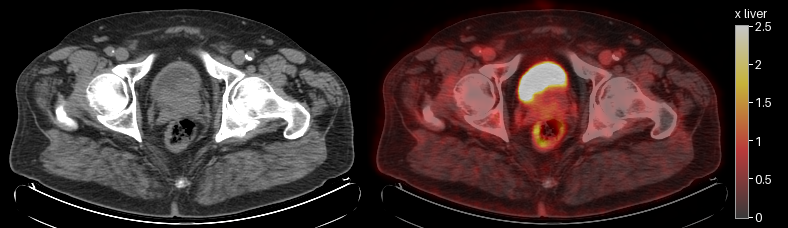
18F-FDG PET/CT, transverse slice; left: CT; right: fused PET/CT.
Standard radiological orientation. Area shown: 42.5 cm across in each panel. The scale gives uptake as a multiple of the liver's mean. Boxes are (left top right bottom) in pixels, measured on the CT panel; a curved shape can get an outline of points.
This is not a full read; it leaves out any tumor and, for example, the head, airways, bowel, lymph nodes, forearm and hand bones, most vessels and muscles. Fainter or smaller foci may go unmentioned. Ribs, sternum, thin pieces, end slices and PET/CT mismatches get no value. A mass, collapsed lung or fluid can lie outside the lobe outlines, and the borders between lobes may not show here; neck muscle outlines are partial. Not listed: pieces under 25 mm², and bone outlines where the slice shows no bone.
Pelvis.
| Structure | Location | Uptake |
|---|---|---|
| urinary bladder | (150 61 201 106) | peak above 2.5 times the liver's mean, the top of the scale |
| left femoral artery | (245 52 254 60) | - |
| right femoral artery | (105 47 113 55) | - |
| left femoral vein | (231 50 244 64) | - |
| right femoral vein | (115 48 128 60) | - |
| left gluteus maximus | (199 135 323 203) | mean uptake 0.2 times the liver's |
| right gluteus maximus | (47 132 156 197) | mean uptake 0.3 times the liver's |
| right gluteus medius | (35 91 61 126) | mean uptake 0.5 times the liver's |
| right gluteus minimus | (62 96 67 107) | - |
| left iliopsoas | (260 56 288 90) | mean uptake 0.4 times the liver's |
| right iliopsoas | (68 51 105 69) | mean uptake 0.4 times the liver's |
| left hip bone around the acetabulum | outline 206,55 243,74 243,78 231,87 228,96 239,111 255,118 257,123 240,137 230,136 216,140 222,124 225,84 208,71 | mean uptake 0.4 times the liver's |
| right hip bone around the acetabulum | outline 149,56 151,61 147,71 133,85 134,115 139,141 107,127 98,117 119,109 125,96 122,84 111,74 112,69 118,65 141,63 | mean uptake 0.6 times the liver's |
| coccyx or lowest sacrum | (176 180 186 187) | - |
| left femur | (232 76 309 138) | mean uptake 0.3 times the liver's |
| right femur | (86 73 128 115) and (57 107 73 125) | mean uptake 0.4 times the liver's |